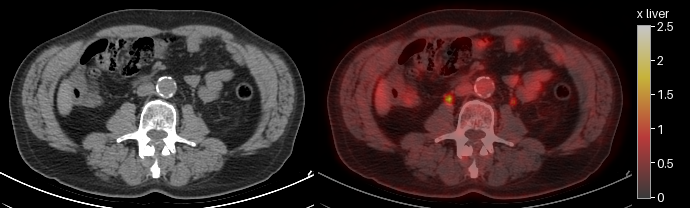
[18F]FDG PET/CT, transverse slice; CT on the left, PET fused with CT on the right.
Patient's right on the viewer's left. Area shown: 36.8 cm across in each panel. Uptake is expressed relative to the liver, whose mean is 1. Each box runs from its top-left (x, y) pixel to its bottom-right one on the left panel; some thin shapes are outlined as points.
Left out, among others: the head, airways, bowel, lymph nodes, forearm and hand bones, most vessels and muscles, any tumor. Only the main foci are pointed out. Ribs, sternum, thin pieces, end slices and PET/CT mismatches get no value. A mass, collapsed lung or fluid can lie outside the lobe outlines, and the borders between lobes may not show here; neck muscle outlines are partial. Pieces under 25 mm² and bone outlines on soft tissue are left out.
The slice passes through the abdomen.
Anatomy and uptake:
Liver: (56, 79) to (73, 115); here 0.7 times the whole liver's mean
Aorta: (156, 76) to (176, 97); mean uptake 0.7 times the liver's
Inferior vena cava: (137, 83) to (154, 96)
Left deep back muscles: (163, 148) to (219, 184); mean uptake 0.2 times the liver's
Right deep back muscles: (91, 144) to (149, 183); mean uptake 0.3 times the liver's
Left psoas: (181, 106) to (205, 139); mean uptake 0.3 times the liver's
Right psoas: (108, 104) to (134, 135); mean uptake 0.3 times the liver's
Vertebrae (parts of two levels): outline (154, 101) (166, 103) (173, 108) (175, 134) (194, 145) (176, 140) (173, 143) (175, 151) (172, 152) (164, 141) (168, 133) (156, 128) (145, 132) (149, 139) (144, 145) (142, 157) (139, 154) (139, 142) (135, 138) (117, 141) (139, 129) (143, 109) and (144, 146) to (153, 155) and (163, 147) to (168, 154) and (152, 163) to (158, 177); mean uptake 0.5 times the liver's